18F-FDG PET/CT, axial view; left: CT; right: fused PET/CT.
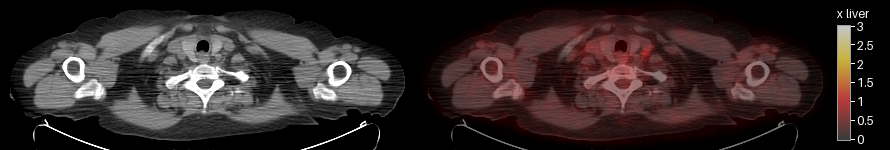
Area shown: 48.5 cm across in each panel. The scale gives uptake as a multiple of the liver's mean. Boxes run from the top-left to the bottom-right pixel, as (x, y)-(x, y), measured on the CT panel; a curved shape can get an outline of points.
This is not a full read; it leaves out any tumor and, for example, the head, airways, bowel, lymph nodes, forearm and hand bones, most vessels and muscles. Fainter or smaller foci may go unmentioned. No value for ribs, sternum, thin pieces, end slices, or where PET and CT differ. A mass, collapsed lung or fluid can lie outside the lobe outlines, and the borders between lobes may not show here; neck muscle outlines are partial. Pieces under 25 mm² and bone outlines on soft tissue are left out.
Level of the thoracic inlet.
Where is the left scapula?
At (317, 86)-(334, 98).
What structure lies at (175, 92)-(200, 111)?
Right paraspinal muscles, about 0.3 x liver.
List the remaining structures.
Left humerus: (328, 61)-(351, 85); about 0.3 x liver
Right humerus: (63, 57)-(83, 81); about 0.4 x liver
Right scapula: (77, 82)-(99, 96)
Vertebra: outline (203, 64) (212, 67) (217, 76) (214, 79) (198, 79) (195, 84) (200, 89) (209, 89) (215, 81) (223, 83) (212, 92) (205, 106) (195, 91) (186, 87) (177, 88) (191, 78) (196, 67); about 0.6 x liver
Left lobe of the thyroid: (209, 37)-(222, 54)
Right rib: (166, 71)-(191, 88)
Right clavicle: (100, 78)-(127, 94)
Left paraspinal muscles: (210, 92)-(231, 112); about 0.3 x liver
Right lobe of the thyroid: (182, 38)-(198, 60)
Left rib: (217, 68)-(248, 81)